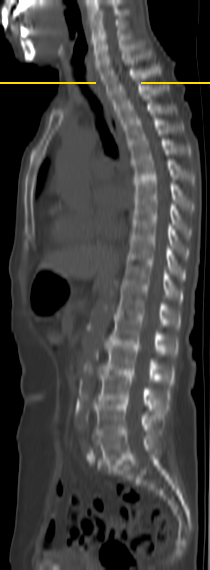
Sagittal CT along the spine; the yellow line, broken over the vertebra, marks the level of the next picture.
Level: T1.
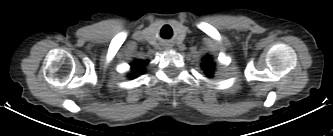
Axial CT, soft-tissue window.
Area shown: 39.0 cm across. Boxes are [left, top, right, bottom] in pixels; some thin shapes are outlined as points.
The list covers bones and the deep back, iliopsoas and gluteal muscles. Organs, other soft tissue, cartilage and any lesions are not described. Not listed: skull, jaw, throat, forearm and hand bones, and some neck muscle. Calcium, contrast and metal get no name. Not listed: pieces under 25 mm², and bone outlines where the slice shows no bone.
On this slice:
- T1: [159, 51, 183, 67] and [156, 72, 174, 83]
- Part of T2: [180, 72, 197, 86] and [146, 77, 156, 85]
- Left rib 1: [218, 54, 229, 65]
- Left rib 2: outline 191,68 213,83 234,79 229,86 217,88 207,84 200,78 198,79 189,70
- Right rib 1: [117, 64, 129, 72] and [145, 56, 158, 68]
- Right rib 2: [120, 75, 149, 87]
- Left clavicle: [199, 23, 220, 40]
- Right clavicle: [107, 33, 124, 61]
- Left humerus: [266, 44, 295, 78]
- Right humerus: [43, 49, 75, 87]
- Left scapula: [245, 62, 279, 80] and [265, 92, 276, 105]
- Right scapula: [66, 61, 97, 88] and [63, 100, 78, 111]
- Left paraspinal muscles: [176, 84, 198, 102]
- Right paraspinal muscles: [146, 82, 167, 101]